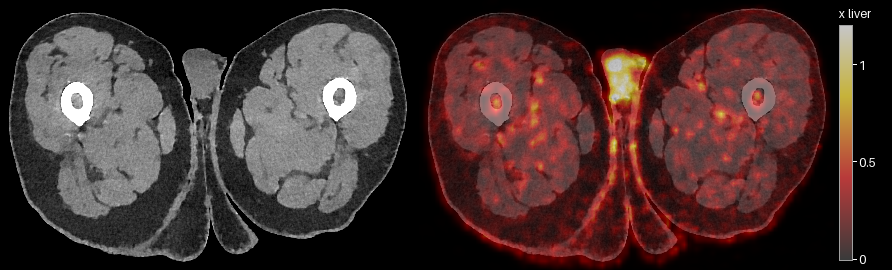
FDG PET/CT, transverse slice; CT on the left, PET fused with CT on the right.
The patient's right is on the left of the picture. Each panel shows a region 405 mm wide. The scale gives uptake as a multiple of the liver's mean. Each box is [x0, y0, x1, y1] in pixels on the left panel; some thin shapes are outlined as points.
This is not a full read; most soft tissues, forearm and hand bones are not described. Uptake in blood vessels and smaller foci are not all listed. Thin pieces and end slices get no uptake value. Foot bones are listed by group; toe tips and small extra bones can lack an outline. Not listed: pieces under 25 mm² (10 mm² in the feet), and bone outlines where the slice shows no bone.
Thigh level.
Left femur [323, 76, 356, 118]: mean uptake 0.2 times the liver's. Right femur [60, 79, 93, 124]: mean uptake 0.2 times the liver's.
A focus of increased uptake lies between the thighs, at [187, 56, 226, 102]; peak above 1.2 times the liver's mean, the top of the scale.